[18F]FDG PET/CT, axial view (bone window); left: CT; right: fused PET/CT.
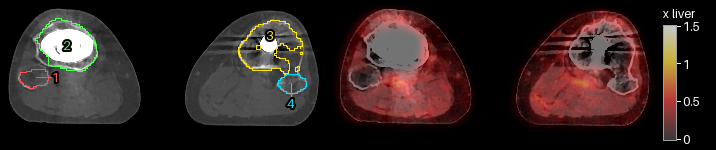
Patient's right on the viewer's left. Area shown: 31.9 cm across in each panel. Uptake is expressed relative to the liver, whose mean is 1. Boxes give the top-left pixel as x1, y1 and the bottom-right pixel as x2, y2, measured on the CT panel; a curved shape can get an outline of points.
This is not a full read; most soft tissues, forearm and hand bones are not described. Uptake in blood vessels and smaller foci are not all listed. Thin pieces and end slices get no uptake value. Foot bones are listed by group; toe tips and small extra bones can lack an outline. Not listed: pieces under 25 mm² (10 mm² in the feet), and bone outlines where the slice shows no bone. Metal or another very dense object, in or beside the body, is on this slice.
Level of the knees.
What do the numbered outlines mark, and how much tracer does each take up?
1: right fibula, mean uptake 0.1 times the liver's
2: right tibia, mean uptake 0.0 times the liver's
3: left tibia, mean uptake 0.1 times the liver's
4: left fibula, mean uptake 0.1 times the liver's